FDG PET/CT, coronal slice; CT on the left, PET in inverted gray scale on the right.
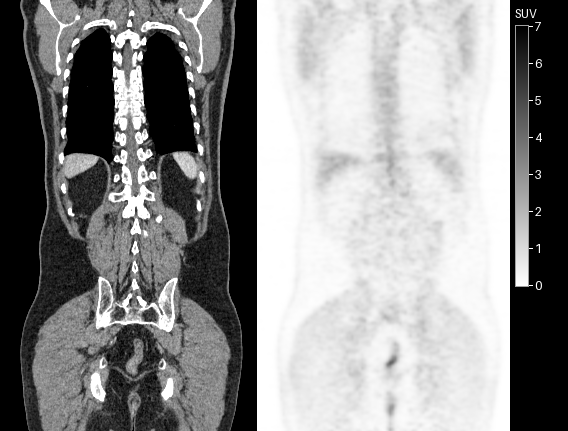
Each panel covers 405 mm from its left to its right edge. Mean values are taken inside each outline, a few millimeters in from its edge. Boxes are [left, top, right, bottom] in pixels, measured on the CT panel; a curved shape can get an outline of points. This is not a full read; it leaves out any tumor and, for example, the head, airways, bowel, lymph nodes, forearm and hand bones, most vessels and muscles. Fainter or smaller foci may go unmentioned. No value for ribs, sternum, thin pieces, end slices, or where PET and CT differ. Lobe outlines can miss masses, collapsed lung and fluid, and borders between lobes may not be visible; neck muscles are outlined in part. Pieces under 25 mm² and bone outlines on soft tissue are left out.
The plane lies in the back part of the trunk.
The liver is at [64, 153, 97, 177], SUVmean about 1.8. Left lower lobe, [142, 46, 196, 154], SUVmean about 0.4. Right lower lobe [64, 63, 113, 161]: SUVmean about 0.3. Left upper lobe: [147, 33, 179, 56]. Right upper lobe, [71, 29, 111, 75], SUVmean about 0.3. Spleen [173, 151, 197, 178]: SUVmean about 1.6. Left deep back muscles, [140, 216, 178, 291] and [133, 0, 150, 30], SUVmean about 0.7. Right deep back muscles [91, 215, 131, 297] and [107, 0, 126, 30]: SUVmean about 0.7. Left gluteus maximus [180, 299, 228, 430]: SUVmean about 0.6. Right gluteus maximus [34, 292, 88, 430]: SUVmean about 0.6. Left gluteus medius: [175, 288, 181, 304]. Left ilium, [158, 277, 176, 331], SUVmean about 1.1. Left ischium, [161, 378, 172, 399], SUVmean about 0.7. Left hip bone at [158, 359, 165, 368]. Right ilium [96, 276, 112, 327]: SUVmean about 0.9. Right ischium [91, 372, 104, 400]: SUVmean about 0.8. Right hip bone at [99, 358, 104, 367]. The sacrum is at [105, 293, 161, 328], SUVmean about 0.9. The left scapula is at outline 204,0 211,0 198,16 196,22 200,34 202,58 201,67 198,71 197,68 201,61 199,36 193,24 183,17 179,9 185,18 192,18 199,11. The right scapula is at outline 40,0 49,0 52,12 57,20 62,23 68,24 72,22 75,16 79,18 70,25 63,27 59,33 57,40 58,74 55,63 55,44 59,32 59,23. Vertebrae (parts of 17 levels) [129, 11, 133, 15] and [127, 19, 131, 26] and [109, 20, 115, 28] and [141, 21, 148, 30] and [117, 29, 139, 39] and [115, 38, 123, 47] and [131, 40, 139, 47] and [132, 52, 136, 66] and [117, 53, 120, 64] and [117, 70, 125, 83] and [129, 70, 137, 83] and [118, 85, 139, 99] and [118, 101, 140, 115] and [132, 117, 140, 128] and [119, 118, 126, 129] and [135, 132, 141, 142] and [119, 134, 125, 144] and [137, 148, 144, 160] and [121, 150, 126, 163] and [138, 165, 147, 182] and [121, 166, 130, 184] and [109, 185, 153, 217] and [123, 208, 126, 216] and [144, 208, 149, 217] and [155, 215, 161, 221] and [130, 219, 140, 233] and [132, 241, 137, 254] and [132, 261, 137, 272] and [132, 279, 137, 289]: SUVmean about 1.4. The right ribs are at [83, 19, 109, 28] and [110, 35, 114, 42] and [72, 38, 78, 47] and [113, 51, 116, 61] and [67, 53, 71, 62] and [113, 66, 116, 75] and [64, 69, 68, 79] and [114, 81, 117, 90] and [62, 87, 67, 97] and [115, 95, 117, 106] and [62, 104, 66, 116] and [115, 113, 118, 122] and [60, 127, 64, 137] and [115, 132, 119, 141] and [59, 153, 62, 162] and [114, 155, 118, 160] and [114, 175, 118, 181] and [60, 183, 64, 192] and [68, 208, 73, 215]. Left ribs: [148, 22, 179, 33] and [141, 38, 145, 45] and [179, 42, 186, 49] and [137, 51, 141, 60] and [185, 56, 190, 64] and [137, 64, 140, 76] and [187, 72, 192, 80] and [139, 79, 141, 89] and [189, 88, 193, 97] and [140, 94, 142, 104] and [190, 104, 195, 114] and [141, 113, 144, 121] and [194, 123, 198, 133] and [141, 129, 147, 139] and [198, 145, 201, 154] and [145, 150, 151, 157] and [149, 171, 154, 178] and [199, 172, 202, 182] and [197, 200, 200, 210].